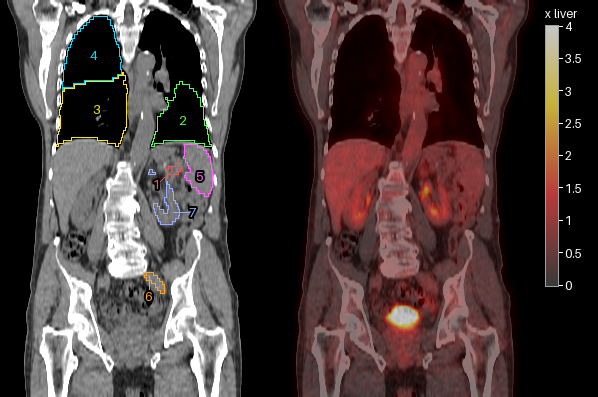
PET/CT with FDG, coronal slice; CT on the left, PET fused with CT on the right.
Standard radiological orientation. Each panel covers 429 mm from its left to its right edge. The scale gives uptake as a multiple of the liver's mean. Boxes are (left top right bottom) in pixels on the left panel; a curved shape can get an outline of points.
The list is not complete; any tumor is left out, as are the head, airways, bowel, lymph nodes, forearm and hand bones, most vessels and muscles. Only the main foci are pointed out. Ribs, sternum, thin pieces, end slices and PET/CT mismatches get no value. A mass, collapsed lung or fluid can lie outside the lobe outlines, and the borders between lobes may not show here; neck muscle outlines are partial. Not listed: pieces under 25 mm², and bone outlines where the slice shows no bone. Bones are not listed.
The plane lies in the back part of the trunk.
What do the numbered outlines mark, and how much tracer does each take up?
1: pancreas
2: left lower lobe, mean uptake 0.3 times the liver's
3: right lower lobe, mean uptake 0.2 times the liver's
4: right upper lobe, mean uptake 0.2 times the liver's
5: spleen, mean uptake 0.8 times the liver's
6: left iliac vein
7: left kidney, mean uptake 1.2 times the liver's
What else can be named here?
Right adrenal gland: (106 159 112 165)
Right kidney: (70 181 93 230) and (94 169 105 180); mean uptake 1.1 times the liver's
Liver: (53 141 112 233); mean uptake on this slice 1.0 times the whole liver's mean
Left upper lobe: (138 9 200 99); mean uptake 0.2 times the liver's
Stomach: (153 147 174 162); mean uptake 0.7 times the liver's
Aorta: (130 103 154 165) and (136 53 155 93); mean uptake 0.8 times the liver's
Right iliac vein: (98 278 102 287)
Pulmonary artery: (156 72 167 80)
Left gluteus medius: (200 241 230 327); mean uptake 0.4 times the liver's
Right gluteus medius: (34 247 56 330); mean uptake 0.3 times the liver's
Left gluteus minimus: (191 275 211 324); mean uptake 0.4 times the liver's
Right gluteus minimus: (48 275 69 324); mean uptake 0.3 times the liver's
Left psoas: (138 194 162 249); mean uptake 0.3 times the liver's
Left iliacus: (166 244 195 280); mean uptake 0.4 times the liver's
Right psoas: (87 206 104 262); mean uptake 0.2 times the liver's
Right iliopsoas: outline 60,253 67,259 68,263 82,266 83,269 91,272 91,283 86,283 85,280 78,280 77,277 69,274 63,265; mean uptake 0.2 times the liver's
On PET there is increased uptake at (152 188 156 196) and (160 209 163 212), in or next to the left kidney (highest among them: peak uptake 2.6 times the liver's mean).
There is also increased uptake at (115 306 146 327) (peak above 4 times the liver's mean, the top of the scale).